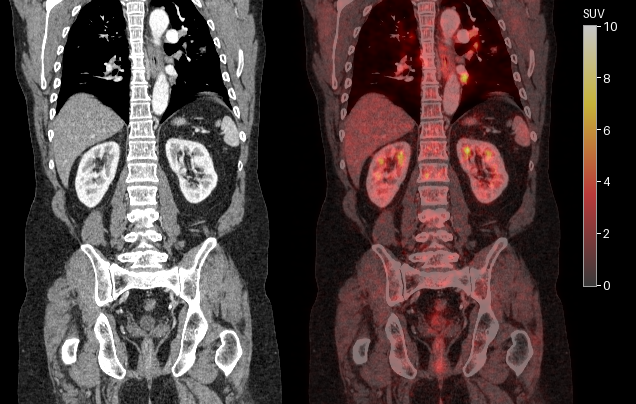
PET/CT with FDG, coronal reformat; CT on the left, PET fused with CT on the right.
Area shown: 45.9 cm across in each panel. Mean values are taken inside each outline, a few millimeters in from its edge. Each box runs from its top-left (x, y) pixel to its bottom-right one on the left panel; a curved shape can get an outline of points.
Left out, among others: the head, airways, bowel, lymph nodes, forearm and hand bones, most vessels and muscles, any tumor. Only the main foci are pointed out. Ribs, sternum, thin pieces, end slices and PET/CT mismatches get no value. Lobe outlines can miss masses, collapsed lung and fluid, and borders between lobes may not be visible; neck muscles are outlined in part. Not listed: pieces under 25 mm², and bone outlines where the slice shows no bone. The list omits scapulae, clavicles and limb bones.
The plane lies in the back part of the trunk.
On this slice:
Left kidney: (165, 138) to (216, 203); SUVmean about 2.9, above the liver
Right kidney: (74, 141) to (119, 207); SUVmean about 3.0, above the liver
Liver: (53, 93) to (122, 187); SUVmean about 2.0
Left lower lobe: outline (175, 66) (186, 71) (219, 74) (230, 106) (218, 92) (211, 90) (198, 91) (193, 94) (190, 100) (173, 110) (161, 121) (165, 109) (170, 103) (172, 86) (178, 84) (181, 79) (181, 75); SUVmean about 0.9, below the liver
Right lower lobe: (56, 40) to (129, 122); SUVmean about 0.8, below the liver
Left upper lobe: (151, 0) to (219, 73); SUVmean about 0.9, below the liver
Right upper lobe: (62, 0) to (124, 63); SUVmean about 0.8, below the liver
Spleen: (216, 115) to (238, 145); SUVmean about 1.9, similar to the liver
Stomach: (172, 117) to (185, 125)
Aorta: (151, 73) to (168, 114) and (149, 9) to (168, 44); SUVmean about 1.8, similar to the liver
Portal and splenic vein: (195, 129) to (208, 132)
Pulmonary artery: (165, 30) to (178, 42); SUVmean about 2.0, similar to the liver
Right gluteus maximus: (45, 279) to (64, 342) and (64, 390) to (73, 403); SUVmean about 1.0
Left gluteus medius: (203, 246) to (243, 327); SUVmean about 0.9
Right gluteus medius: (65, 250) to (92, 300); SUVmean about 1.1
Left gluteus minimus: (205, 307) to (216, 323)
Left psoas: (158, 167) to (178, 237); SUVmean about 0.9
Left iliacus: (183, 251) to (193, 264)
Right psoas: (111, 168) to (124, 235); SUVmean about 1.0
Left hip bone: outline (207, 238) (215, 238) (216, 244) (205, 258) (199, 270) (199, 280) (197, 281) (199, 309) (204, 315) (207, 327) (195, 347) (192, 363) (181, 374) (173, 375) (172, 363) (179, 355) (184, 321) (188, 310) (188, 303) (179, 294) (179, 270) (180, 268) (189, 270) (192, 267) (198, 251); SUVmean about 1.2
Right hip bone: (93, 313) to (124, 378) and (80, 244) to (111, 306); SUVmean about 1.3
Sacrum: (109, 264) to (178, 299); SUVmean about 1.5
Vertebrae (parts of 15 levels): (126, 2) to (143, 13) and (127, 14) to (143, 26) and (129, 27) to (142, 40) and (131, 41) to (141, 53) and (131, 55) to (143, 67) and (131, 70) to (145, 82) and (131, 85) to (149, 99) and (130, 102) to (150, 118) and (129, 120) to (153, 137) and (127, 141) to (155, 158) and (125, 163) to (157, 181) and (127, 186) to (157, 204) and (127, 208) to (157, 226) and (125, 230) to (160, 247) and (118, 251) to (167, 267); SUVmean about 2.4
Right ribs: (72, 6) to (79, 15) and (62, 27) to (68, 37) and (57, 46) to (63, 54) and (54, 62) to (59, 71) and (54, 78) to (59, 87) and (50, 94) to (56, 101) and (49, 109) to (54, 118) and (48, 129) to (52, 141) and (49, 161) to (52, 168)
Left ribs: (192, 0) to (201, 5) and (207, 19) to (213, 29) and (214, 38) to (219, 47) and (219, 54) to (225, 63) and (222, 72) to (229, 80) and (228, 88) to (234, 98) and (233, 106) to (238, 117) and (240, 131) to (244, 141) and (238, 161) to (241, 170)
Increased uptake in or close to the left kidney lies at (172, 146) to (179, 159) and (193, 149) to (201, 159); brightest of these: peak SUV 8.4 in this picture. Increased uptake in or close to the right kidney lies at (84, 172) to (89, 178), (86, 157) to (93, 165) and (104, 150) to (113, 165); highest among them: peak SUV 6.2 in this picture.
A focus of increased uptake lies in the chest, left of the midline, next to the left lower lobe and the aorta, at (169, 71) to (179, 83); peak SUV 7.2 in this picture. Focal uptake in the chest, left of the midline, next to the left upper lobe and the pulmonary artery, at (175, 28) to (188, 57): peak SUV 4.6 in this picture. Focal uptake in the right lung field, in or next to the right upper lobe, at (118, 33) to (122, 39): peak SUV 3.9 in this picture. A focus of increased uptake lies in the chest, near the midline, next to the right lower lobe and the spine, at (126, 49) to (133, 65); peak SUV 3.8 in this picture. A focus of increased uptake lies in the chest, right of the midline, at (104, 54) to (116, 75); peak SUV 3.8 in this picture. Focal uptake in the chest, left of the midline, at (148, 44) to (150, 50): peak SUV 3.5 in this picture. At the edge of a vertebra, degenerative change or muscle can take up FDG; infection, inflammation or a tumor can look the same.